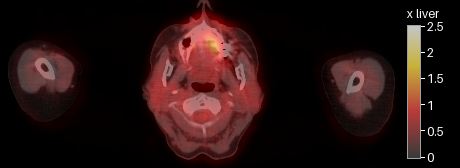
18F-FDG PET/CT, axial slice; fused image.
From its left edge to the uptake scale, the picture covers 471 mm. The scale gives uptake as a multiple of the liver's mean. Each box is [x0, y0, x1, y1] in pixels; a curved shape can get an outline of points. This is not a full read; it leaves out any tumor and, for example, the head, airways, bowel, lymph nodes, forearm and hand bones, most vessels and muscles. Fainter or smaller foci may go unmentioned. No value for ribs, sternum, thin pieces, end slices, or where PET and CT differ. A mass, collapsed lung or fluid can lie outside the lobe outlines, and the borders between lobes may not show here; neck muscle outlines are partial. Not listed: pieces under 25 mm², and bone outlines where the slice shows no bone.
Level of the upper cervical spine.
Structures:
- Left humerus: [347, 71, 363, 92]; mean uptake 0.2 times the liver's
- Right humerus: [36, 58, 54, 79]; mean uptake 0.3 times the liver's
- Cervical vertebrae (parts of two levels): [193, 97, 210, 109] and [183, 98, 193, 113] and [209, 98, 219, 112] and [169, 102, 175, 107]
A focus of increased uptake lies at the level of the upper neck, over 4 cm in front of the spine, at [211, 42, 216, 49]; peak uptake 1.5 times the liver's mean.